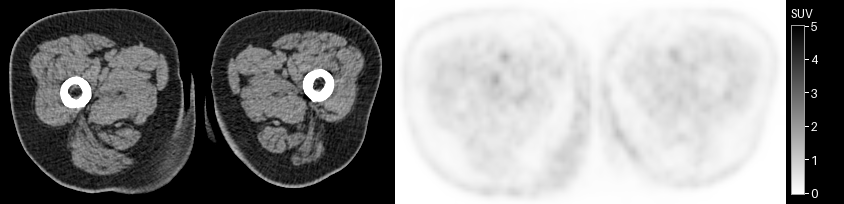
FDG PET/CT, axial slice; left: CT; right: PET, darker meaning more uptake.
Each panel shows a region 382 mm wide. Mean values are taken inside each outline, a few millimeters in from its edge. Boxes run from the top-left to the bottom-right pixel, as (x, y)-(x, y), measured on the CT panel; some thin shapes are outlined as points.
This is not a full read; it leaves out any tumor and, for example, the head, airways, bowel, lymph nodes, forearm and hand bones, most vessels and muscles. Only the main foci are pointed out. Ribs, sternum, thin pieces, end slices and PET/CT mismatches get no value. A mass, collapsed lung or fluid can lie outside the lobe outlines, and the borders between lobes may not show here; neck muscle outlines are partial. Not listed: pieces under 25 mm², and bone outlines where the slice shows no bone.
Upper thighs.
[{"structure": "right gluteus maximus", "location": "(71, 133)-(124, 170)", "uptake": "SUVmean 0.5"}, {"structure": "left femur", "location": "(303, 69)-(333, 101)", "uptake": "SUVmean 0.5"}, {"structure": "right femur", "location": "(60, 76)-(91, 108)", "uptake": "SUVmean 0.6"}]